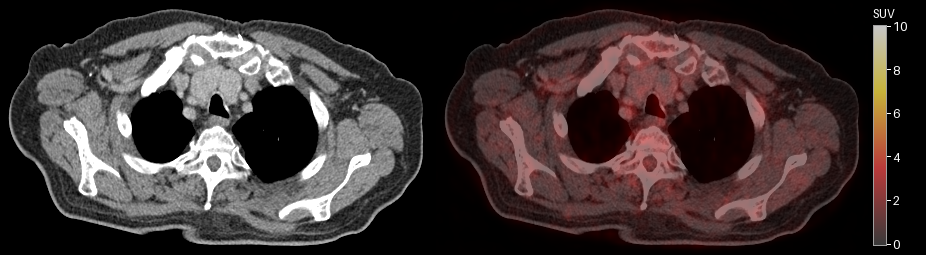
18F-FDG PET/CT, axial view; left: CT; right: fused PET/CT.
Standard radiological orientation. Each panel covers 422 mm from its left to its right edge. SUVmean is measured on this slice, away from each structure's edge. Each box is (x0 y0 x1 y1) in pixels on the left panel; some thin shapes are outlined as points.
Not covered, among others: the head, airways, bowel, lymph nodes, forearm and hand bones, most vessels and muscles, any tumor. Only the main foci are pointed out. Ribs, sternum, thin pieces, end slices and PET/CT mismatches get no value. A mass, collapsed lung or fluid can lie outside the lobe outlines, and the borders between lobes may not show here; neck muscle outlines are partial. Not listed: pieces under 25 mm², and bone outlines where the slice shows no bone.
Lower neck and top of the chest.
On this slice:
- Left upper lobe: (233 87 315 180); SUVmean 0.5
- Right upper lobe: (133 91 192 161); SUVmean 0.5
- Left thyroid lobe: (217 70 240 103); SUVmean 1.3
- Right thyroid lobe: (192 75 216 106); SUVmean 1.8
- Left deep back muscles: (216 181 247 207); SUVmean 1.4
- Right deep back muscles: (171 174 204 203); SUVmean 1.2
- Left clavicle: (240 55 261 74); SUVmean 1.5
- Right clavicle: (188 53 204 64)
- Left scapula: outline 361,154 369,154 369,162 356,168 332,197 328,218 318,220 303,207 280,215 281,210 291,203 333,191 346,177 351,159; SUVmean 1.2
- Right scapula: outline 71,118 76,118 84,126 93,153 116,173 98,170 94,174 96,193 93,195 84,194 79,189 81,163 78,146 64,127 64,122; SUVmean 1.2
- Sternum: (195 32 256 57)
- Vertebrae (parts of two levels): (196 127 233 149) and outline 201,153 210,153 206,166 211,173 222,164 217,153 229,154 232,166 244,173 244,180 225,177 216,183 207,209 208,187 204,176 198,172 179,173 185,164 198,159; SUVmean 1.8
- Right ribs: outline 173,48 183,51 180,63 163,84 153,92 142,95 145,82 167,61 167,53 and (117 114 130 137) and outline 192,143 197,148 193,158 177,167 160,167 155,172 140,172 125,158 129,156 151,164 167,164 190,152
- Left ribs: (267 58 292 86) and (311 93 327 127) and (232 148 248 168) and (302 156 324 178)